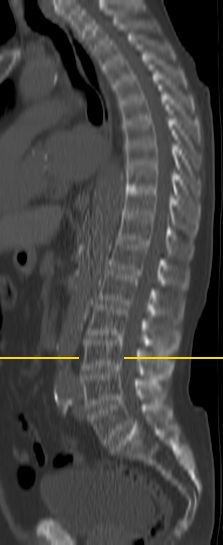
The yellow line on this side view shows where the following axial slice lies.
The line runs through the body of L3.
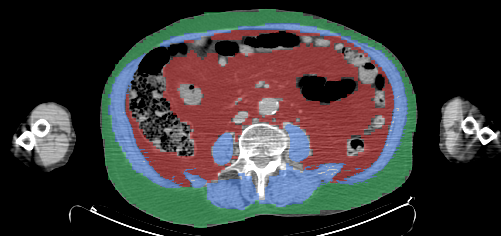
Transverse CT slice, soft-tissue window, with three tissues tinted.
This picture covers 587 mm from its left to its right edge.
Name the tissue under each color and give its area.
Red: visceral fat, 262 cm²
Blue: skeletal muscle, 139 cm²
Green: subcutaneous fat, 172 cm²